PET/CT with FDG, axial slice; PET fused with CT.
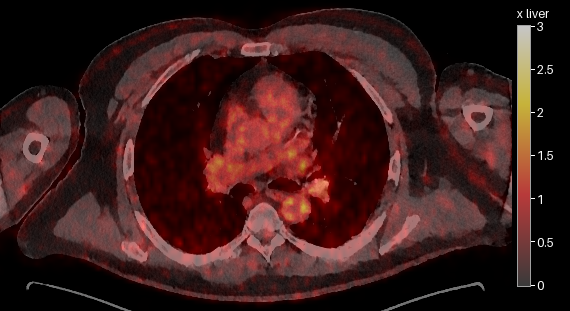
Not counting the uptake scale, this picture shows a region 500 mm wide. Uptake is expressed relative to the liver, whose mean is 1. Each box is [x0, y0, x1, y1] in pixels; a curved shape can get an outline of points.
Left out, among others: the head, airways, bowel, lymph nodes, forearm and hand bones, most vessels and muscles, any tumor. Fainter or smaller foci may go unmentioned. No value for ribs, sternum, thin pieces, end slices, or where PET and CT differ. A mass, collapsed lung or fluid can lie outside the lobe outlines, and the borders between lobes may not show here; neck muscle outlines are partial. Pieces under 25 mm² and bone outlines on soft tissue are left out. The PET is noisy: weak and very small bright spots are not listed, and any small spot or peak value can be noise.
Chest.
| Structure | Location | Uptake |
|---|---|---|
| left lower lobe | [290, 198, 370, 246] | mean uptake 0.5 times the liver's |
| right lower lobe | [156, 195, 244, 254] | mean uptake 0.4 times the liver's |
| right middle lobe | [149, 86, 225, 167] | - |
| left upper lobe | [270, 51, 389, 213] | mean uptake 0.3 times the liver's |
| right upper lobe | outline 155,95 148,129 152,141 179,160 201,166 206,188 215,197 223,195 193,203 158,228 153,227 144,213 133,176 136,134 144,111 and [161, 54, 260, 107] | mean uptake 0.3 times the liver's |
| right atrium | [224, 106, 240, 134] | mean uptake 1.1 times the liver's |
| right ventricle | [252, 75, 300, 125] | mean uptake 0.9 times the liver's |
| aorta | [236, 118, 272, 151] and [282, 194, 311, 222] | mean uptake 1.1 times the liver's |
| pulmonary artery | [215, 153, 274, 185] and [280, 119, 293, 132] | mean uptake 1.1 times the liver's |
| left deep back muscles | [272, 247, 310, 269] | mean uptake 0.4 times the liver's |
| right deep back muscles | [223, 250, 263, 272] | mean uptake 0.5 times the liver's |
| left humerus | [464, 103, 492, 130] | mean uptake 0.4 times the liver's |
| right humerus | [21, 132, 46, 162] | mean uptake 0.3 times the liver's |
| left scapula | outline 413,215 418,217 417,225 403,239 381,253 381,247 395,237 404,227 407,218 | - |
| right scapula | [123, 241, 146, 260] | mean uptake 0.6 times the liver's |
| sternum | [241, 42, 272, 55] | - |
| vertebrae (parts of two levels) | [247, 203, 280, 230] and [272, 234, 281, 243] and [247, 235, 258, 243] and [250, 241, 281, 260] and [232, 249, 243, 257] | - |
| right ribs | outline 188,55 193,57 167,78 148,103 141,108 147,93 164,72 and [123, 144, 133, 182] and outline 137,213 148,221 164,243 189,255 207,255 239,237 245,226 249,233 223,259 186,265 164,254 149,239 138,222 | - |
| left ribs | outline 358,76 364,79 384,103 393,121 391,125 386,122 377,104 358,80 and [389, 153, 399, 186] and outline 381,216 384,219 370,240 341,258 305,252 280,232 282,225 298,240 336,249 356,240 | - |